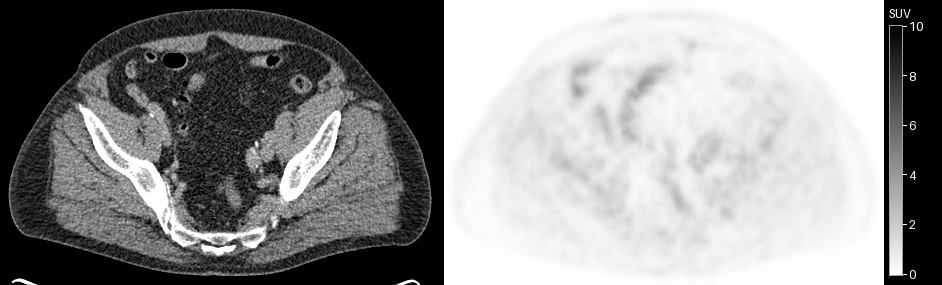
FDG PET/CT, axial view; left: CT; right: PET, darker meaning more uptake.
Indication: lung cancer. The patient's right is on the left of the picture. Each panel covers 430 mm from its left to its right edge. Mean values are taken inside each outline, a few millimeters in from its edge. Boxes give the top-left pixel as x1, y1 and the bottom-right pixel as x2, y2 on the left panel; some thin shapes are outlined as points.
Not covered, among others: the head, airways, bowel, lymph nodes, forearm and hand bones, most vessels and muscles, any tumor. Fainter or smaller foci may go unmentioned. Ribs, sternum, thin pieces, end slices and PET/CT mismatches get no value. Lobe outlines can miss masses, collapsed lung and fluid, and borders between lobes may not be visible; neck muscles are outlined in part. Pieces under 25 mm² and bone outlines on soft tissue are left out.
Pelvis.
Left iliac artery at x1=264 y1=131 x2=271 y2=141. Right iliac artery: x1=147 y1=103 x2=163 y2=121. Left external iliac vein x1=259 y1=142 x2=274 y2=161: SUVmean 2.1. The right iliac vein is at x1=159 y1=122 x2=171 y2=145. Left gluteus maximus, x1=259 y1=191 x2=397 y2=259, SUVmean 0.6. The right gluteus maximus is at x1=52 y1=197 x2=177 y2=259, SUVmean 0.6. Left gluteus medius x1=304 y1=115 x2=392 y2=205: SUVmean 0.9. The right gluteus medius is at x1=52 y1=129 x2=140 y2=210, SUVmean 0.9. Left gluteus minimus outline 352,112 363,115 365,122 355,135 351,151 323,179 313,182 313,175 329,161 338,147 342,122: SUVmean 0.9. Right gluteus minimus, outline 68,115 80,118 95,150 126,178 131,187 122,187 88,161 65,131, SUVmean 1.1. The left iliopsoas is at x1=272 y1=88 x2=341 y2=154, SUVmean 1.0. Right iliopsoas, x1=90 y1=100 x2=160 y2=157, SUVmean 0.9. Left ilium x1=279 y1=111 x2=340 y2=201: SUVmean 1.6. Right ilium, outline 79,105 89,109 125,151 152,163 168,198 169,218 164,227 130,178 116,170 96,150, SUVmean 1.6. Sacrum, outline 173,209 178,224 192,232 237,234 264,228 264,236 255,247 244,245 240,238 235,238 232,250 218,254 202,250 201,242 181,245 169,231 172,230, SUVmean 1.1.